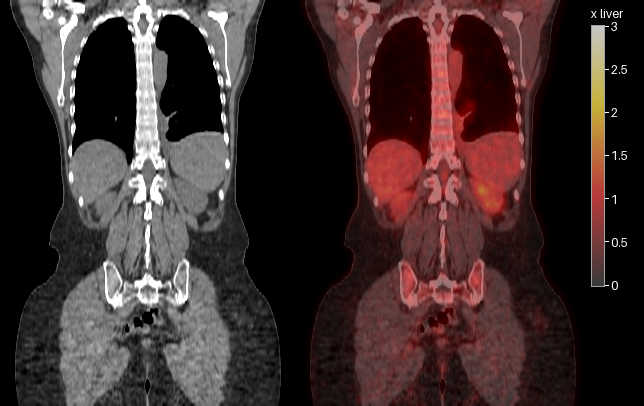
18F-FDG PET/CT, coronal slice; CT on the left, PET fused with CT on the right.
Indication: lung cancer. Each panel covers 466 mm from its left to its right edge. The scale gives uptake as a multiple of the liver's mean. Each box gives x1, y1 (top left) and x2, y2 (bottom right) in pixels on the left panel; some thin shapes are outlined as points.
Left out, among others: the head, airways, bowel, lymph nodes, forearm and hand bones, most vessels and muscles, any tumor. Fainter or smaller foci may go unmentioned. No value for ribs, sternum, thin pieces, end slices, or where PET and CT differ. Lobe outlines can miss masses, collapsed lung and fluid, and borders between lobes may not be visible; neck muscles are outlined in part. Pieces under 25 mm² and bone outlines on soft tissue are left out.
The plane lies in the back part of the trunk.
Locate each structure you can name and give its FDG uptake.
Left kidney x1=177 y1=181 x2=206 y2=211: about 1.3 x liver. Right kidney at x1=100 y1=194 x2=114 y2=205. The liver is at x1=73 y1=141 x2=126 y2=202, mean uptake on this slice 1.0 times the whole liver's mean. Lower lobe of the left lung, x1=160 y1=53 x2=222 y2=143, about 0.3 x liver. Lower lobe of the right lung, x1=73 y1=62 x2=135 y2=161, about 0.3 x liver. Upper lobe of the left lung, x1=157 y1=16 x2=212 y2=65, about 0.3 x liver. The upper lobe of the right lung is at x1=76 y1=19 x2=133 y2=83, about 0.2 x liver. The spleen is at x1=170 y1=134 x2=225 y2=193, about 0.9 x liver. Aorta, x1=153 y1=50 x2=168 y2=93, about 0.9 x liver. The left paraspinal muscles are at x1=152 y1=200 x2=186 y2=280 and x1=148 y1=0 x2=161 y2=8, about 0.3 x liver. The right paraspinal muscles are at x1=107 y1=203 x2=144 y2=277 and x1=120 y1=0 x2=135 y2=11, about 0.4 x liver. Left gluteus maximus, x1=166 y1=272 x2=229 y2=405, about 0.3 x liver. The right gluteus maximus is at x1=61 y1=275 x2=127 y2=405, about 0.3 x liver. Right gluteus medius at x1=97 y1=269 x2=102 y2=286. Left iliac bone x1=173 y1=259 x2=188 y2=302: about 0.8 x liver. Right iliac bone, x1=104 y1=262 x2=121 y2=305, about 0.8 x liver. The sacrum is at x1=119 y1=272 x2=177 y2=305, about 0.7 x liver. Right clavicle, x1=59 y1=0 x2=83 y2=11, about 0.5 x liver. Right humerus at x1=43 y1=6 x2=53 y2=18. The left scapula is at outline 209,12 226,12 223,30 225,34 226,68 229,83 226,83 224,34 219,22 215,18 210,18, about 0.6 x liver. Right scapula outline 70,12 76,12 77,21 75,27 69,31 64,41 64,80 62,87 64,99 62,105 59,105 58,94 62,83 62,41 59,36 58,22 62,16 67,22 71,18 and x1=43 y1=0 x2=55 y2=8: about 0.6 x liver. Vertebrae (parts of 18 levels), x1=139 y1=0 x2=145 y2=2 and x1=134 y1=3 x2=150 y2=15 and x1=122 y1=9 x2=138 y2=21 and x1=147 y1=9 x2=162 y2=21 and x1=134 y1=22 x2=151 y2=40 and x1=136 y1=41 x2=151 y2=52 and x1=136 y1=53 x2=151 y2=65 and x1=136 y1=66 x2=151 y2=80 and x1=136 y1=78 x2=153 y2=93 and x1=136 y1=94 x2=155 y2=105 and x1=136 y1=106 x2=156 y2=121 and x1=136 y1=122 x2=157 y2=136 and x1=135 y1=137 x2=159 y2=155 and x1=136 y1=156 x2=144 y2=168 and x1=150 y1=156 x2=160 y2=168 and x1=129 y1=175 x2=145 y2=199 and x1=150 y1=175 x2=165 y2=199 and x1=133 y1=194 x2=138 y2=202 and x1=158 y1=194 x2=162 y2=205 and x1=144 y1=203 x2=151 y2=218 and x1=145 y1=225 x2=149 y2=243 and x1=145 y1=244 x2=149 y2=255 and x1=146 y1=259 x2=149 y2=264, about 1.0 x liver. Right ribs at outline 109,12 121,12 121,15 119,15 118,18 106,18 105,21 100,21 99,24 95,24 93,27 96,19 99,19 100,16 108,16 and x1=128 y1=25 x2=132 y2=30 and x1=81 y1=37 x2=86 y2=46 and x1=132 y1=37 x2=135 y2=43 and x1=74 y1=56 x2=79 y2=65 and x1=72 y1=72 x2=74 y2=77 and x1=70 y1=87 x2=74 y2=99 and x1=70 y1=106 x2=74 y2=115 and x1=71 y1=125 x2=74 y2=133 and x1=69 y1=147 x2=71 y2=155 and x1=131 y1=159 x2=135 y2=168 and x1=69 y1=172 x2=72 y2=180 and x1=79 y1=197 x2=82 y2=205. The left ribs are at x1=163 y1=9 x2=188 y2=18 and x1=153 y1=25 x2=157 y2=30 and x1=199 y1=28 x2=206 y2=36 and x1=152 y1=37 x2=154 y2=43 and x1=208 y1=47 x2=214 y2=55 and x1=213 y1=62 x2=218 y2=68 and x1=218 y1=75 x2=223 y2=86 and x1=221 y1=94 x2=224 y2=105 and x1=221 y1=112 x2=225 y2=124 and x1=224 y1=134 x2=228 y2=143 and x1=226 y1=159 x2=228 y2=168 and x1=160 y1=159 x2=165 y2=168 and x1=220 y1=191 x2=223 y2=199.